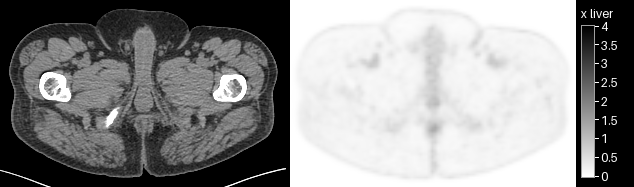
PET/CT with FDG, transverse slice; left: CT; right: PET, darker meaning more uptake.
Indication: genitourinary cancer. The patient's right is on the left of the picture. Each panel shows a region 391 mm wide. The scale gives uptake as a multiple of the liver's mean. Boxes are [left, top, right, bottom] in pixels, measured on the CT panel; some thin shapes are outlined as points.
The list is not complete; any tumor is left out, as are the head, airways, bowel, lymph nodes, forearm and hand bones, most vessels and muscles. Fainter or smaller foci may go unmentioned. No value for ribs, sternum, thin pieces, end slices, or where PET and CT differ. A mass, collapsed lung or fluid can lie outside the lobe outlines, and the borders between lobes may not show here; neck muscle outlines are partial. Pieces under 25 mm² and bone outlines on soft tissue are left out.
The slice passes through the pelvis.
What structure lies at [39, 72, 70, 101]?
Right femur, mean uptake 0.3 times the liver's.
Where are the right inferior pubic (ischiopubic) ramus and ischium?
At [106, 108, 118, 125].
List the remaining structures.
Left gluteus maximus: [164, 108, 255, 162]; mean uptake 0.2 times the liver's
Left femur: [213, 74, 246, 101]; mean uptake 0.2 times the liver's
Right gluteus maximus: [33, 110, 122, 164]; mean uptake 0.2 times the liver's